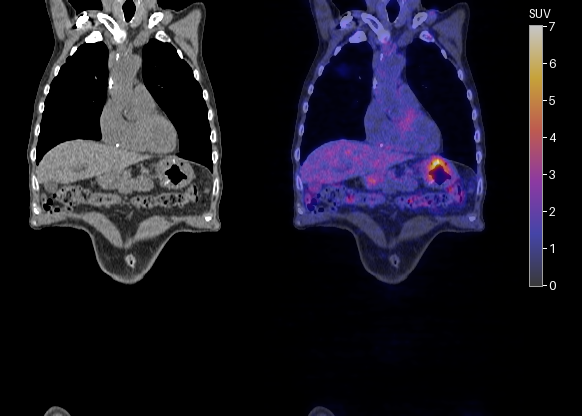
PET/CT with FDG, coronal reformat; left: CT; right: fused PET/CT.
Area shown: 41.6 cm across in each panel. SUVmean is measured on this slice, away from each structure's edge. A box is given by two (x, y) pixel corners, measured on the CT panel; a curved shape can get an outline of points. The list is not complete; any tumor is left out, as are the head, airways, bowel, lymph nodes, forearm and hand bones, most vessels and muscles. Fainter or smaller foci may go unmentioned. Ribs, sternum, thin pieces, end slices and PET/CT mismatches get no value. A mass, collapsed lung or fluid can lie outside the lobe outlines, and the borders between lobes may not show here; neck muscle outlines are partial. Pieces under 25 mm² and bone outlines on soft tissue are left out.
The plane lies in the front part of the trunk.
[{"structure": "gallbladder", "location": "(43, 180)-(56, 192)", "uptake": "mean SUV 2.1"}, {"structure": "liver", "location": "(37, 139)-(147, 183)", "uptake": "mean SUV 2.0"}, {"structure": "lower lobe of the left lung", "location": "(178, 120)-(211, 170)", "uptake": "mean SUV 0.2"}, {"structure": "lower lobe of the right lung", "location": "(36, 118)-(77, 162)", "uptake": "mean SUV 0.3"}, {"structure": "middle lobe of the right lung", "location": "(43, 88)-(105, 140)", "uptake": "mean SUV 0.2"}, {"structure": "upper lobe of the left lung", "location": "(143, 39)-(207, 149)", "uptake": "mean SUV 0.2"}, {"structure": "upper lobe of the right lung", "location": "(50, 41)-(107, 96)", "uptake": "mean SUV 0.4"}, {"structure": "pancreas", "location": "(118, 174)-(152, 194)", "uptake": "mean SUV 1.3"}, {"structure": "stomach with its contents", "location": "(158, 157)-(193, 188) and (99, 169)-(129, 186)", "uptake": "mean SUV 2.9; within 1 cm of its outline or inside it: SUV up to 7.0 here"}, {"structure": "left lobe of the thyroid", "location": "(131, 4)-(142, 27)", "uptake": "mean SUV 1.2"}, {"structure": "right lobe of the thyroid", "location": "(114, 2)-(124, 23)", "uptake": "mean SUV 1.2"}, {"structure": "heart muscle", "location": "(137, 111)-(178, 153)", "uptake": "mean SUV 1.9"}, {"structure": "right atrium", "location": "(98, 99)-(125, 143)", "uptake": "mean SUV 1.1"}, {"structure": "left ventricle", "location": "(148, 120)-(173, 149)", "uptake": "mean SUV 1.3"}, {"structure": "right ventricle", "location": "(116, 122)-(147, 151)", "uptake": "mean SUV 1.5"}, {"structure": "aorta", "location": "(110, 54)-(141, 117)", "uptake": "mean SUV 1.3"}, {"structure": "pulmonary trunk", "location": "(134, 84)-(153, 113)", "uptake": "mean SUV 1.3"}, {"structure": "left clavicle", "location": "(148, 11)-(162, 27)", "uptake": "mean SUV 0.8"}, {"structure": "right clavicle", "location": "(97, 13)-(124, 42)", "uptake": "mean SUV 1.2"}, {"structure": "right ribs", "location": "(85, 32)-(101, 42) and (70, 47)-(75, 55) and (54, 66)-(58, 76) and (45, 84)-(48, 95) and (39, 103)-(44, 111) and (35, 124)-(39, 134) and (31, 148)-(35, 158) and (32, 174)-(37, 188)"}, {"structure": "left ribs", "location": "(156, 32)-(169, 40) and (177, 51)-(181, 57) and (194, 69)-(197, 80) and (202, 90)-(206, 98) and (208, 111)-(211, 119) and (210, 129)-(214, 140) and (212, 152)-(216, 162) and (214, 178)-(217, 192)"}]